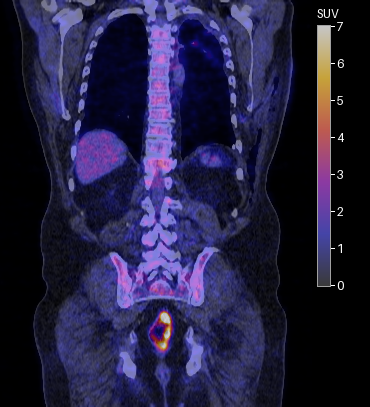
18F-FDG PET/CT, coronal slice; fused image.
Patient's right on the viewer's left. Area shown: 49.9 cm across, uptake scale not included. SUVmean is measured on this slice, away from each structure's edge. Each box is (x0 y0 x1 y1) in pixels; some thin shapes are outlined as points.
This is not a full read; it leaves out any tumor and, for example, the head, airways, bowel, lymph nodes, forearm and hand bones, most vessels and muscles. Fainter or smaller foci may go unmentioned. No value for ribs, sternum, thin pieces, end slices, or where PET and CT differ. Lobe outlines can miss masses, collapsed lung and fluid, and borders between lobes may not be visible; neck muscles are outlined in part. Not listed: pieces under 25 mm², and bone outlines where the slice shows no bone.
The plane lies in the back part of the trunk.
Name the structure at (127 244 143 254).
Right paraspinal muscles.
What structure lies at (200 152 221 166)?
Spleen.
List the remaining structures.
Right gluteus maximus: (57 294 109 406); mean SUV 0.7
Vertebrae (parts of 17 levels): (135 0 156 10) and (165 2 173 10) and (167 8 182 20) and (144 9 154 20) and (151 26 170 38) and (151 41 170 52) and (150 53 168 67) and (148 66 168 80) and (147 79 168 93) and (148 94 170 106) and (148 107 172 121) and (146 124 170 138) and (145 139 171 155) and (143 156 170 173) and (144 176 152 188) and (165 176 170 188) and (141 197 153 226) and outline 165,197 168,197 172,201 178,201 181,204 180,209 179,207 167,208 166,226 161,222 160,213 and (140 214 146 226) and (168 214 175 222) and (146 223 170 245) and (172 233 176 241) and (141 234 145 243) and (145 242 175 262) and (176 251 179 258) and outline 160,257 167,263 175,263 174,267 168,269 161,263 158,263 145,273 146,270 144,269 143,263 151,263; mean SUV 2.1
Right scapula: outline 62,8 79,8 81,11 81,20 71,25 62,39 61,89 64,92 62,102 68,113 67,119 62,115 59,93 60,84 57,72 61,44 60,30 59,24 52,22 55,13; mean SUV 0.8
Lower lobe of the right lung: (80 71 146 160); mean SUV 0.4
Right clavicle: (68 0 93 5)
Right ischium: (120 351 135 378); mean SUV 1.1
Left gluteus medius: (204 255 243 314); mean SUV 0.8
Upper lobe of the left lung: (179 21 222 68) and (185 45 207 61); mean SUV 0.7
Sacrum: (129 264 190 303) and (163 270 171 278) and (147 270 156 278); mean SUV 2.0
Left ribs: (183 6 201 14) and (211 21 218 31) and (171 24 176 31) and (220 36 227 44) and (171 38 173 44) and (223 49 229 55) and (226 62 232 70) and (229 77 234 87) and (230 94 234 106) and (232 114 235 127) and (232 141 241 151) and (172 159 175 168) and (237 169 242 179) and (232 208 236 215)
Right ribs: (108 8 141 18) and (146 24 150 31) and (96 28 101 35) and (90 41 95 48) and (85 54 91 63) and (82 68 88 78) and (80 83 86 95) and (79 99 83 112) and (75 120 79 134) and (71 146 75 158) and (68 178 72 190)
Liver: (76 129 126 183); mean SUV 2.0
Left clavicle: (220 0 229 1)
Left scapula: outline 232,4 235,4 238,9 241,8 243,4 248,4 251,8 250,37 252,45 252,102 250,110 248,110 247,108 251,102 252,95 249,83 251,63 250,38 246,28 243,27 239,22 237,22 232,16; mean SUV 0.9
Right psoas muscle: (134 184 140 198)
Aorta: (172 62 184 89)
Right iliac bone: (110 251 130 307); mean SUV 2.2
Lower lobe of the left lung: (179 51 234 157); mean SUV 0.4
Left paraspinal muscles: (174 223 199 250); mean SUV 1.1
Left gluteus maximus: (218 309 262 406); mean SUV 0.7
Upper lobe of the right lung: (88 15 146 85); mean SUV 0.4
Left pelvic bone: (185 326 201 374); mean SUV 1.1
Left iliac bone: (190 246 217 305); mean SUV 2.2
Right humerus: (41 0 57 14); mean SUV 0.5
Right gluteus medius: (82 255 116 308); mean SUV 0.9
Right pelvic bone: (129 332 134 342)
There is increased uptake at (153 311 170 350) (peak above the display maximum of SUV 7).